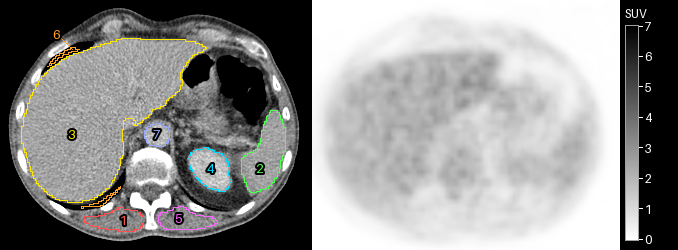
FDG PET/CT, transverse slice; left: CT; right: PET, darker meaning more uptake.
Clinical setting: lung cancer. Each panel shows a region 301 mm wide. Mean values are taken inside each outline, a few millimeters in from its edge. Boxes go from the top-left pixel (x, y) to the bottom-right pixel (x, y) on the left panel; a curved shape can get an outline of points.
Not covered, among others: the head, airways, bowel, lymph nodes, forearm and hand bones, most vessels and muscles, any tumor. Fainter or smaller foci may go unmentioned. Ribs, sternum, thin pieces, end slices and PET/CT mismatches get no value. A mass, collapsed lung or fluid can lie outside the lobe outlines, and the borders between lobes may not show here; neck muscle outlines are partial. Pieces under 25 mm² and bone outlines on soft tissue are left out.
Level of the lung bases and upper abdomen.
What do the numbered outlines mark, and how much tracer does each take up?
1: right paraspinal muscles, mean SUV 0.7
2: spleen, mean SUV 1.7
3: liver, mean SUV 2.0
4: left kidney, mean SUV 1.7
5: left paraspinal muscles, mean SUV 0.8
6: lower lobe of the right lung
7: aorta, mean SUV 1.4
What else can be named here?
Left adrenal: (180, 132) to (200, 145)
Middle lobe of the right lung: (73, 43) to (88, 48)
Pancreas: (195, 110) to (246, 143)
Stomach with its contents: (181, 53) to (217, 106); mean SUV 1.1
IVC: (124, 119) to (134, 128)
Portal or splenic vein: (216, 139) to (226, 143)
Vertebrae (parts of two levels): (132, 147) to (172, 168) and (153, 178) to (166, 185) and (130, 192) to (139, 205) and (161, 192) to (169, 206) and outline (138, 196) (149, 206) (160, 198) (165, 200) (166, 206) (158, 206) (152, 213) (155, 228) (146, 228) (146, 212) (142, 208) (133, 206)
Right ribs: (49, 44) to (64, 55) and (32, 69) to (40, 82) and (16, 103) to (23, 117) and (18, 150) to (26, 171) and (50, 201) to (66, 212) and (100, 203) to (111, 209)
Left ribs: (261, 47) to (266, 55) and (273, 76) to (279, 89) and (283, 107) to (288, 118) and (283, 150) to (291, 169) and (238, 203) to (254, 212) and (190, 204) to (203, 211)